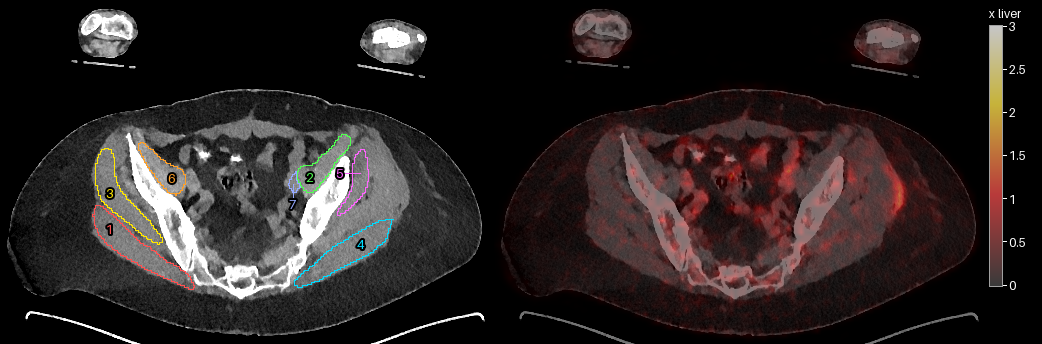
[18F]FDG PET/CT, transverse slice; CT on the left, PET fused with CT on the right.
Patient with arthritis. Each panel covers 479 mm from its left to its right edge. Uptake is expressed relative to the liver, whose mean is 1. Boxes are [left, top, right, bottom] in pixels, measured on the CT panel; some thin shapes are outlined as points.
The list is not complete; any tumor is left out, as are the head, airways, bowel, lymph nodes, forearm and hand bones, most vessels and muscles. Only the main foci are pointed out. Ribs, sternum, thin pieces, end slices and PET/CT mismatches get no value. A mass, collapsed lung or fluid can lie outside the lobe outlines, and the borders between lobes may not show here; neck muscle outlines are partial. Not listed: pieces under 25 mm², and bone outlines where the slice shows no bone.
Pelvic level.
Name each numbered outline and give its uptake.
1: right gluteus maximus, mean uptake 0.2 times the liver's
2: left iliopsoas, mean uptake 0.2 times the liver's
3: right gluteus medius, mean uptake 0.2 times the liver's
4: left gluteus maximus, mean uptake 0.2 times the liver's
5: left gluteus minimus, mean uptake 0.4 times the liver's
6: right iliopsoas, mean uptake 0.2 times the liver's
7: left iliac vein
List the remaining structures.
Left iliac artery: [291, 162, 305, 170]
Right iliac artery: [186, 168, 194, 178]
Right iliac vein: [188, 177, 199, 192]
Left gluteus medius: [332, 142, 404, 236]; mean uptake 0.2 times the liver's
Right gluteus minimus: outline 117,142 125,149 131,178 153,209 153,216 147,215 132,199 118,175 114,156; mean uptake 0.1 times the liver's
Left ilium: outline 342,156 349,158 349,189 327,219 320,235 306,248 306,260 295,272 293,258 299,252 301,222 308,199 327,181; mean uptake 0.3 times the liver's
Right ilium: outline 127,133 155,183 180,204 191,224 192,249 186,269 176,263 155,210 136,189; mean uptake 0.4 times the liver's
Sacrum: [190, 250, 292, 298]; mean uptake 0.4 times the liver's